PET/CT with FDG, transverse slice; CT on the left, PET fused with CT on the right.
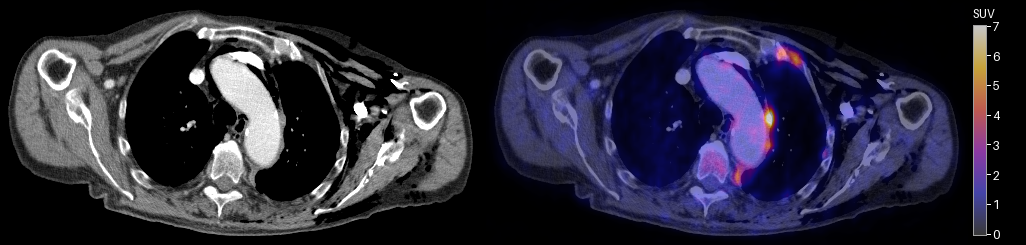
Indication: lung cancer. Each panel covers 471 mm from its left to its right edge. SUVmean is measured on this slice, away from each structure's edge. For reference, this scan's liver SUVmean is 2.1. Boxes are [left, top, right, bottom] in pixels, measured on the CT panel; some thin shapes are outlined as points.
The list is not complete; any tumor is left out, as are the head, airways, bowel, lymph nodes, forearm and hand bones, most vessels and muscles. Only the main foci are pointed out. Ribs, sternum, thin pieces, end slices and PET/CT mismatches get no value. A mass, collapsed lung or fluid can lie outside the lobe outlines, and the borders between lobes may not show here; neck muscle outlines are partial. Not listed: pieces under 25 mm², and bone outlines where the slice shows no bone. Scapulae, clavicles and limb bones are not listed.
Chest.
[{"structure": "upper lobe of the left lung", "location": "[255, 63, 339, 200]", "uptake": "mean SUV 0.5, well below the liver"}, {"structure": "upper lobe of the right lung", "location": "[126, 33, 225, 185]", "uptake": "mean SUV 0.6, well below the liver"}, {"structure": "aorta", "location": "[217, 66, 280, 165]", "uptake": "mean SUV 1.6, below the liver"}, {"structure": "left paraspinal muscles", "location": "[226, 201, 257, 219]", "uptake": "mean SUV 0.8"}, {"structure": "right paraspinal muscles", "location": "[181, 195, 216, 217]", "uptake": "mean SUV 0.8"}, {"structure": "sternum", "location": "[212, 26, 280, 50]"}, {"structure": "vertebrae (parts of two levels)", "location": "[228, 141, 236, 148] and [211, 144, 243, 182] and outline 206,187 211,187 218,194 239,192 242,196 228,200 223,204 218,214 217,203 204,193", "uptake": "mean SUV 2.3"}, {"structure": "right ribs", "location": "[120, 101, 125, 117] and [120, 138, 130, 154] and [132, 170, 150, 186]"}, {"structure": "left ribs", "location": "[293, 47, 302, 60] and [318, 67, 331, 97] and [341, 130, 348, 146] and [335, 157, 345, 172] and [312, 183, 330, 199]"}]
There is a focus of increased uptake in the chest, left of the midline, next to the upper lobe of the left lung and the aorta (peak above the display maximum of SUV 7), at [278, 105, 289, 152]. There is a focus of increased uptake in the chest, left of the midline, next to the upper lobe of the left lung and a left rib (SUV up to 5.2 here), at [297, 47, 316, 66]. Focal uptake in the chest, left of the midline, next to the upper lobe of the left lung, at [247, 165, 256, 184]: SUV up to 4.5 here. A focus of increased uptake lies at the edge of a left rib, at [290, 48, 298, 61]; SUV up to 4.3 here.